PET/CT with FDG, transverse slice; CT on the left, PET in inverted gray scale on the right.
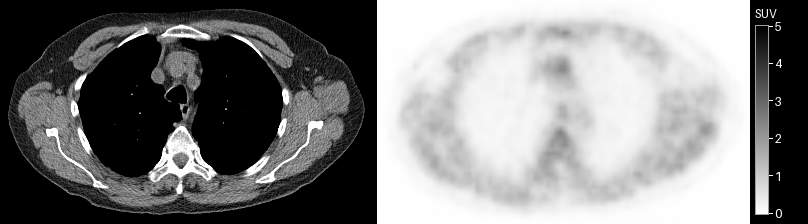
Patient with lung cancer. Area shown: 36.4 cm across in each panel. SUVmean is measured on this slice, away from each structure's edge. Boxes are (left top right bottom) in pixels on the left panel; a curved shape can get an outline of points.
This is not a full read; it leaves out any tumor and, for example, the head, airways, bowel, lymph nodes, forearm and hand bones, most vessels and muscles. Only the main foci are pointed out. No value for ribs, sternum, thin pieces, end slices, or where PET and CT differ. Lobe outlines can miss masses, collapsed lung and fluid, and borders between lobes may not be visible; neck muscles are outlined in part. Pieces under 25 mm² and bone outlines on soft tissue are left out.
Thoracic level.
[{"structure": "left upper lobe", "location": "(189 38 282 173)", "uptake": "SUVmean 0.3"}, {"structure": "right upper lobe", "location": "(79 35 182 176)", "uptake": "SUVmean 0.3"}, {"structure": "left deep back muscles", "location": "(186 174 211 191)", "uptake": "SUVmean 1.1"}, {"structure": "right deep back muscles", "location": "(149 175 175 194)", "uptake": "SUVmean 1.0"}, {"structure": "left scapula", "location": "outline 311,121 321,121 322,125 310,132 307,144 274,172 271,181 258,181 291,157 305,143 308,124"}, {"structure": "right scapula", "location": "outline 50,128 57,130 59,145 63,153 81,165 103,186 95,186 87,172 63,156 58,148 56,139 46,133 46,130"}, {"structure": "sternum", "location": "(164 24 205 37)"}, {"structure": "vertebrae (parts of two levels)", "location": "(167 126 195 151) and outline 170,151 175,152 171,159 178,169 186,165 189,152 192,160 211,177 206,179 195,171 187,171 179,176 170,171 160,179 152,180 155,172 166,165 and (176 181 182 193)", "uptake": "SUVmean 2.0"}, {"structure": "right ribs", "location": "(118 33 142 46) and (75 75 85 89) and (72 101 77 116) and (78 129 91 154) and (156 149 166 169)"}, {"structure": "left ribs", "location": "(233 35 262 56) and (283 89 288 103) and (278 120 285 136) and (194 147 213 174) and (244 158 266 176)"}]